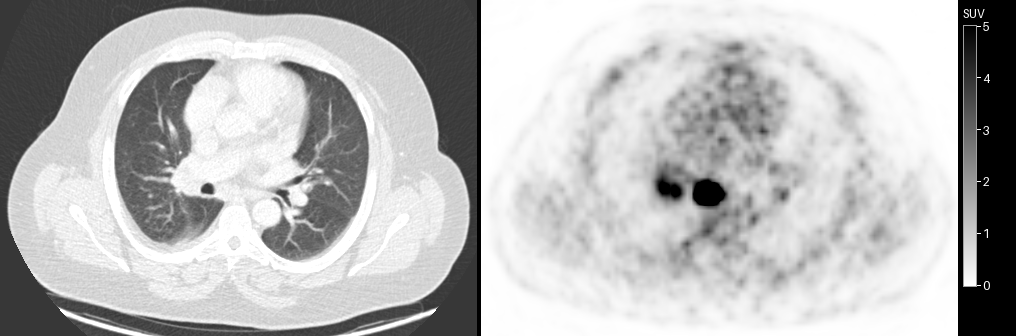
PET/CT with FDG, axial slice (lung window); left: CT; right: PET, darker meaning more uptake.
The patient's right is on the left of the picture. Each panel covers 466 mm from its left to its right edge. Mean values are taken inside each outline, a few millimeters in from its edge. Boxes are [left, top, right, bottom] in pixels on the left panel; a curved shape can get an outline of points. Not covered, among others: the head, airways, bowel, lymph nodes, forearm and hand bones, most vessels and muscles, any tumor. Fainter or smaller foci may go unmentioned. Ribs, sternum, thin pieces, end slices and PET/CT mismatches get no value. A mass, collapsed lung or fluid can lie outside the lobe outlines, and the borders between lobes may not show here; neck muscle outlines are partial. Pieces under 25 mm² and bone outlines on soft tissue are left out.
Chest.
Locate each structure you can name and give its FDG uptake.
On this slice:
Left lower lobe: [261, 198, 351, 260]; SUVmean 0.7
Right lower lobe: outline 204,198 210,198 220,211 202,234 185,245 176,246 189,237 192,207 197,208
Right middle lobe: [133, 59, 215, 126]; SUVmean 0.5
Left upper lobe: [280, 61, 368, 217]; SUVmean 0.6
Right upper lobe: [115, 92, 194, 246]; SUVmean 0.7
Myocardium: [273, 93, 303, 132]
Left atrium: [260, 149, 271, 158]
Right atrium: [186, 95, 217, 137]; SUVmean 1.6
Right ventricle: [209, 65, 288, 115]; SUVmean 1.9
Aorta: [215, 110, 251, 138] and [252, 199, 280, 226]; SUVmean 2.0
Pulmonary artery: [189, 155, 239, 181] and [293, 192, 306, 204]; SUVmean 1.9
Left deep back muscles: [236, 258, 275, 286]; SUVmean 1.2
Right deep back muscles: [187, 256, 225, 281]; SUVmean 1.4
Left scapula: outline 401,214 408,216 406,222 389,237 382,250 372,260 349,275 356,265 365,262 379,250 388,229
Right scapula: outline 74,205 83,212 97,242 111,255 122,260 128,270 95,244 89,232 71,214 70,207
Sternum: [233, 42, 265, 58]
Vertebrae (parts of two levels): outline 231,206 246,210 250,220 247,243 260,252 267,263 244,252 218,252 206,259 196,259 202,250 218,242 219,218 and [227, 258, 236, 268]; SUVmean 2.4
Right ribs: [158, 47, 181, 61] and [118, 70, 138, 103] and outline 107,141 112,149 112,175 120,217 129,234 141,246 155,253 174,254 200,245 216,231 215,240 189,261 161,261 141,254 119,225 110,204 103,169
Left ribs: [320, 61, 340, 77] and [358, 95, 372, 132] and outline 370,176 374,176 374,192 362,228 348,248 323,268 308,272 275,268 251,242 254,231 269,250 287,261 311,262 322,258 340,243 352,226
A focus of increased uptake lies in the chest, near the midline, next to the pulmonary artery and the spine, at [212, 179, 244, 205]; peak above SUV 5, the top of the scale. A focus of increased uptake lies in the chest, right of the midline, next to the right upper lobe and the pulmonary artery, at [176, 176, 200, 198]; peak above SUV 5, the top of the scale.